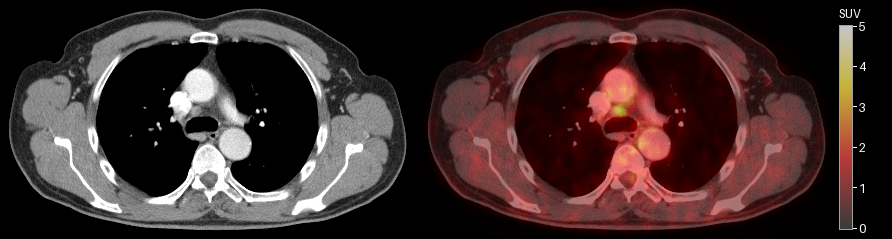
FDG PET/CT, transverse slice; CT on the left, PET fused with CT on the right.
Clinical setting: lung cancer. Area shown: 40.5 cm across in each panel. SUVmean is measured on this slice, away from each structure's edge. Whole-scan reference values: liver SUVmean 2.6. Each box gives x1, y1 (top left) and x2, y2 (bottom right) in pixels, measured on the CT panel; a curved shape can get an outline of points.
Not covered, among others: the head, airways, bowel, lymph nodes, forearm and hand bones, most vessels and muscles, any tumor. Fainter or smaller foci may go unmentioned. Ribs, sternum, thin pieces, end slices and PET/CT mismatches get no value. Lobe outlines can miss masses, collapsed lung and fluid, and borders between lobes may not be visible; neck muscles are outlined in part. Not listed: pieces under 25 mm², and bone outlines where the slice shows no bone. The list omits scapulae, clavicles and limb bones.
Thoracic level.
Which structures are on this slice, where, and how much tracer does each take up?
On this slice:
- Left lower lobe: x1=231 y1=148 x2=306 y2=191; SUVmean 0.6, well below the liver
- Right lower lobe: outline 196,142 187,173 173,190 164,195 150,195 139,187 155,177 157,172 170,168
- Left upper lobe: x1=217 y1=43 x2=316 y2=158; SUVmean 0.5, well below the liver
- Right upper lobe: x1=97 y1=43 x2=205 y2=185; SUVmean 0.5, well below the liver
- Aorta: x1=219 y1=128 x2=250 y2=159 and x1=185 y1=69 x2=215 y2=101; SUVmean 1.9, below the liver
- Pulmonary artery: x1=222 y1=100 x2=242 y2=122
- Left deep back muscles: x1=214 y1=194 x2=244 y2=213; SUVmean 1.0
- Right deep back muscles: x1=180 y1=192 x2=205 y2=213; SUVmean 0.9
- Sternum: x1=190 y1=32 x2=217 y2=43
- Vertebrae (parts of two levels): x1=193 y1=145 x2=224 y2=173 and x1=216 y1=174 x2=241 y2=201 and x1=193 y1=177 x2=202 y2=187 and x1=205 y1=189 x2=219 y2=201
- Right ribs: x1=94 y1=60 x2=116 y2=99 and x1=89 y1=128 x2=96 y2=151 and x1=100 y1=162 x2=116 y2=184 and outline 189,170 192,172 190,183 172,202 153,202 150,200 166,196 174,191 186,179
- Left ribs: x1=290 y1=49 x2=321 y2=96 and x1=317 y1=127 x2=326 y2=152 and x1=300 y1=162 x2=313 y2=181 and outline 227,167 235,180 251,192 284,191 287,194 279,199 248,201 225,179
A focus of increased uptake lies in the chest, near the midline, at x1=197 y1=108 x2=203 y2=113; peak SUV 4.1 in this picture.